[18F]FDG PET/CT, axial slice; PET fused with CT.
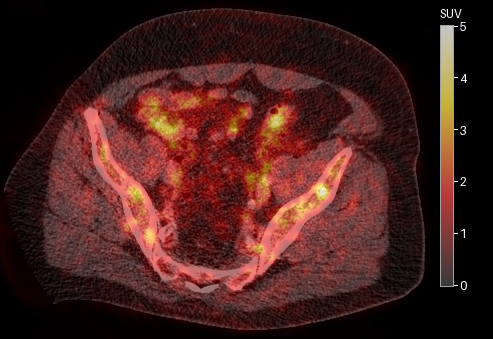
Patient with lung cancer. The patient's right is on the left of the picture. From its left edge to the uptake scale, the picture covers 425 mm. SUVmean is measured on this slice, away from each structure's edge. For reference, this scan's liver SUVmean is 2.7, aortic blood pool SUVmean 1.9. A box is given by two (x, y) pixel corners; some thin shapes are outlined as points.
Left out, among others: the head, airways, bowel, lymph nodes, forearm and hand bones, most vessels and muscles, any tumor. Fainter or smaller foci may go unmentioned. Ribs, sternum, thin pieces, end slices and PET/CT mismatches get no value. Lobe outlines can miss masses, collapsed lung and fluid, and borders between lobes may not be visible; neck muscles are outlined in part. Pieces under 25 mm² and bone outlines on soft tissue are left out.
Pelvic level.
[{"structure": "left iliac artery", "location": "(263, 175)-(270, 185)"}, {"structure": "right iliac artery", "location": "(166, 161)-(174, 169)"}, {"structure": "left iliac vein", "location": "(257, 184)-(270, 200)"}, {"structure": "right iliac vein", "location": "(163, 170)-(177, 185)"}, {"structure": "left gluteus maximus", "location": "(243, 246)-(379, 308)", "uptake": "SUVmean 0.7"}, {"structure": "right gluteus maximus", "location": "(44, 213)-(156, 294)", "uptake": "SUVmean 0.5"}, {"structure": "left gluteus medius", "location": "(292, 167)-(384, 257)", "uptake": "SUVmean 0.8"}, {"structure": "right gluteus medius", "location": "(49, 135)-(126, 237)", "uptake": "SUVmean 0.8"}, {"structure": "left gluteus minimus", "location": "outline (352, 158) (359, 158) (368, 166) (367, 177) (353, 199) (322, 222) (308, 225) (312, 216) (330, 204) (340, 191) (346, 166)", "uptake": "SUVmean 0.8"}, {"structure": "right gluteus minimus", "location": "outline (78, 124) (85, 127) (91, 162) (116, 193) (116, 203) (87, 182) (72, 160) (72, 132)", "uptake": "SUVmean 1.0"}, {"structure": "left iliopsoas", "location": "(271, 138)-(342, 200)", "uptake": "SUVmean 1.3"}, {"structure": "right iliopsoas", "location": "(104, 118)-(165, 182)", "uptake": "SUVmean 1.2"}, {"structure": "left ilium", "location": "outline (346, 147) (350, 147) (351, 154) (333, 199) (306, 220) (294, 239) (267, 268) (258, 272) (263, 249) (261, 240) (272, 218) (284, 204) (310, 189) (329, 161)", "uptake": "SUVmean 2.3"}, {"structure": "right ilium", "location": "outline (89, 107) (97, 112) (114, 160) (142, 186) (153, 207) (156, 237) (150, 257) (144, 254) (127, 223) (117, 190) (95, 166) (91, 132) (84, 117)", "uptake": "SUVmean 2.1"}, {"structure": "sacrum", "location": "outline (157, 243) (167, 257) (183, 266) (233, 270) (245, 266) (254, 257) (253, 279) (239, 289) (232, 289) (221, 277) (216, 281) (216, 288) (208, 292) (194, 291) (186, 286) (184, 281) (188, 280) (188, 275) (183, 271) (178, 271) (174, 279) (163, 280) (152, 263) and (158, 230)-(162, 239)", "uptake": "SUVmean 1.5"}]
There is increased uptake outside the named organs at (274, 117)-(277, 124) (peak SUV 4.3 in this picture).